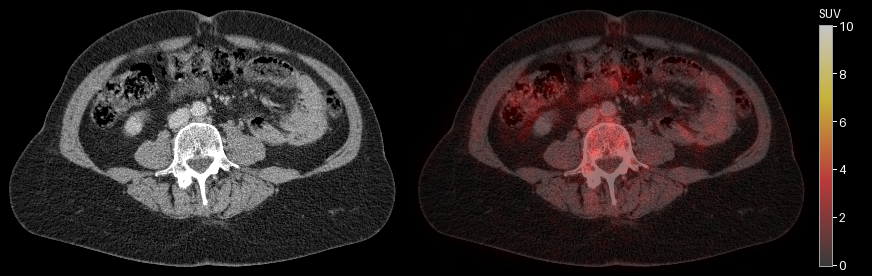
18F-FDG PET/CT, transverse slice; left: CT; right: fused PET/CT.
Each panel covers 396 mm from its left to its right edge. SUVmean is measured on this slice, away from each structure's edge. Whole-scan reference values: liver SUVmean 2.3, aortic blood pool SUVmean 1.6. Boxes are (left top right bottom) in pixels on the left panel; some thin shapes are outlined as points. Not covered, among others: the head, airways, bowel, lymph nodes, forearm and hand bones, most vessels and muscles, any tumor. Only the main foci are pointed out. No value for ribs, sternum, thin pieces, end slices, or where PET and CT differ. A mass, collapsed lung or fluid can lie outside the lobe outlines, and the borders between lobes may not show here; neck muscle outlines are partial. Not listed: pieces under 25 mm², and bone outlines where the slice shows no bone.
The slice passes through the abdomen.
| Structure | Location | Uptake |
|---|---|---|
| aorta | (190 101 206 116) | - |
| inferior vena cava | (169 107 189 128) | SUVmean 1.6, below the liver |
| left deep back muscles | (210 174 268 216) | SUVmean 0.9 |
| right deep back muscles | (130 180 198 216) | SUVmean 1.0 |
| left psoas | (224 124 263 163) | SUVmean 0.9 |
| right psoas | (138 132 169 168) | SUVmean 0.9 |
| vertebrae (parts of two levels) | outline 192,123 213,126 221,139 225,157 235,165 226,169 219,167 216,173 205,178 205,203 199,181 193,175 187,175 182,185 171,172 156,175 173,162 176,136 and (184 177 191 186) | SUVmean 2.6 |